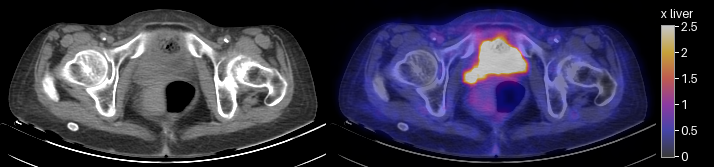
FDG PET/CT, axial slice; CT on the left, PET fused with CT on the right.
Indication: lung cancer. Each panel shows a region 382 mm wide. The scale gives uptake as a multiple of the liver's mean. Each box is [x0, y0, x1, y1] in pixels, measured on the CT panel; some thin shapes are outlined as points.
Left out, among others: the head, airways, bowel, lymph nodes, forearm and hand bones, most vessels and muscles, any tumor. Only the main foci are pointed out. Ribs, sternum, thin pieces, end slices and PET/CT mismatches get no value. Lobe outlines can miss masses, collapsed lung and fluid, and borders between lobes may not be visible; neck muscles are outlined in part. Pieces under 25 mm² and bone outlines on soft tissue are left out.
Pelvic level.
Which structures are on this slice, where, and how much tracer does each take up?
On this slice:
- Urinary bladder: [145, 50, 193, 71]; peak above 2.5 times the liver's mean, the top of the scale
- Left femoral artery: [224, 35, 230, 42]
- Right femoral artery: [100, 33, 106, 39]
- Left femoral vein: [217, 37, 223, 43]
- Right femoral vein: [107, 36, 113, 42]
- Left gluteus maximus: outline 261,107 276,109 277,116 270,121 231,133 207,134 189,139 184,136 188,128 226,123; mean uptake 0.3 times the liver's
- Right gluteus maximus: outline 43,98 79,105 103,121 124,123 143,129 149,137 141,139 109,132 63,118 50,111; mean uptake 0.4 times the liver's
- Right gluteus medius: [39, 60, 44, 78]
- Left iliopsoas: [234, 36, 261, 59]; mean uptake 0.3 times the liver's
- Right iliopsoas: [72, 31, 96, 45]
- Left acetabulum, superior pubic ramus and ischium: outline 185,34 192,34 207,45 215,54 218,77 236,85 236,107 229,119 218,111 214,63 205,54 199,57 193,55 187,48; mean uptake 0.4 times the liver's
- Right acetabulum, superior pubic ramus and ischium: outline 143,32 150,35 148,42 138,56 126,57 118,67 114,91 115,111 111,116 105,116 99,112 95,100 87,92 90,86 111,77 112,64 104,50 120,47; mean uptake 0.3 times the liver's
- Left femur: [226, 55, 286, 105]; mean uptake 0.2 times the liver's
- Right femur: [61, 49, 107, 87] and [43, 77, 56, 99]; mean uptake 0.2 times the liver's
On PET there is increased uptake at [135, 38, 195, 82], in or next to the urinary bladder (peak above 2.5 times the liver's mean, the top of the scale).